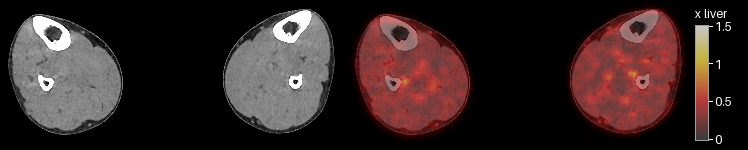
PET/CT with FDG, transverse slice; CT on the left, PET fused with CT on the right.
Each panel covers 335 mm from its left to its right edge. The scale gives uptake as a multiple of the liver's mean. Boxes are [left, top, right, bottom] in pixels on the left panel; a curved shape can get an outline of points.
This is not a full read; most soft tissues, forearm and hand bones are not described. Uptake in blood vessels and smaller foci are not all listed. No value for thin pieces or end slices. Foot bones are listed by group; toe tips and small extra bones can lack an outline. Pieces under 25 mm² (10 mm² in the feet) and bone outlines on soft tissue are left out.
Lower legs.
Anatomy and uptake:
- Left fibula: [289, 74, 302, 88]
- Right fibula: [39, 74, 53, 90]
- Left tibia: [274, 10, 311, 42]; mean uptake 0.1 times the liver's
- Right tibia: [32, 14, 70, 50]; mean uptake 0.1 times the liver's